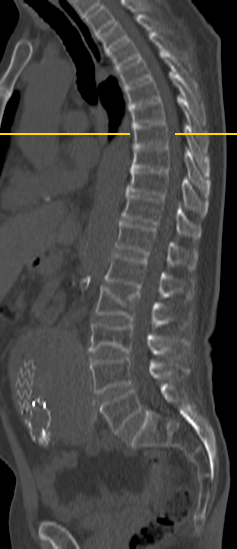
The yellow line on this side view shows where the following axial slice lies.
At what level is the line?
Level: T8.
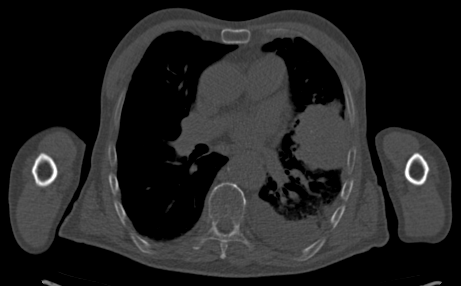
CT, axial slice, bone window.
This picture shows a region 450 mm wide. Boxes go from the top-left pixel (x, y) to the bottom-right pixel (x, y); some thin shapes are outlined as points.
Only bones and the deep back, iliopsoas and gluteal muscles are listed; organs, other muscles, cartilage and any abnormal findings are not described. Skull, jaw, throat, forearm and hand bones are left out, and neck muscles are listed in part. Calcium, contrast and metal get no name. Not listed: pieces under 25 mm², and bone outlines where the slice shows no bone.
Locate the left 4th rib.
At (345, 88) to (353, 122).
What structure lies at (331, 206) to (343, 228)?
Left 7th rib.
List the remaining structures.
Right 8th rib: (132, 235) to (152, 252)
Part of T7: (220, 242) to (226, 258)
Right deep back muscles: (186, 242) to (217, 257)
T8 vertebra: (192, 182) to (253, 249)
Right 5th rib: (109, 145) to (116, 165)
Left humerus: (404, 153) to (429, 185)
Right 7th rib: (115, 202) to (125, 223)
Right 4th rib: (115, 94) to (123, 124)
Sternum: (220, 28) to (251, 42)
Left deep back muscles: (229, 244) to (262, 263)
Left 6th rib: (341, 181) to (352, 200)
Right 6th rib: (109, 173) to (117, 194)
Left 8th rib: (300, 239) to (323, 259)
Right humerus: (31, 153) to (57, 187)
Left 5th rib: (347, 148) to (355, 169)